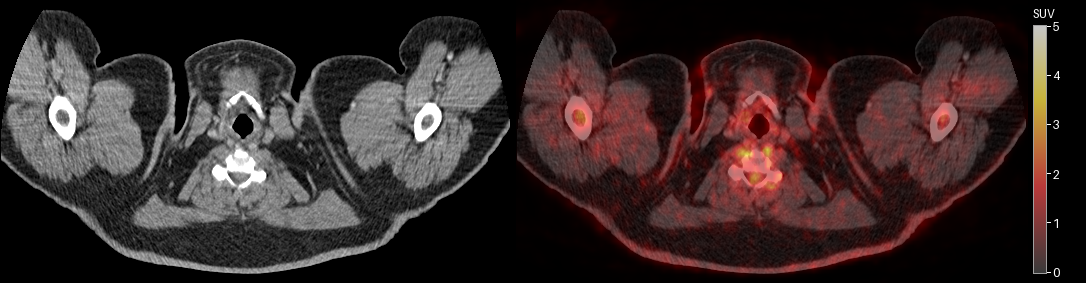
18F-FDG PET/CT, axial view; CT on the left, PET fused with CT on the right.
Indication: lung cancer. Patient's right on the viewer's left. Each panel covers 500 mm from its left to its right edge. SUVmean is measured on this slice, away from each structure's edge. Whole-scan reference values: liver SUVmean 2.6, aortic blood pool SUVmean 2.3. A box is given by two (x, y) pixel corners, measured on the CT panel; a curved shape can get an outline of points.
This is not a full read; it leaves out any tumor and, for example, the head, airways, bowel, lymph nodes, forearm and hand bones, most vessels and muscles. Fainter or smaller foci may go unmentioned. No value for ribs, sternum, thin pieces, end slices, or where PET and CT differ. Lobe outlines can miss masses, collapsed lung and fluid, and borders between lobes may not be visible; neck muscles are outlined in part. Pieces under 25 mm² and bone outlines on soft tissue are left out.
The slice passes through the middle of the neck.
| Structure | Location | Uptake |
|---|---|---|
| left deep back muscles (part) | (248, 190)-(263, 205) | - |
| left humerus | (414, 103)-(441, 141) | SUVmean about 1.3 |
| right humerus | (49, 96)-(75, 140) | SUVmean about 1.7 |
| cervical vertebrae (parts of two levels) | (235, 150)-(247, 157) and outline (228, 156) (231, 156) (234, 165) (240, 169) (249, 162) (249, 159) (253, 159) (253, 171) (260, 172) (262, 170) (265, 172) (265, 177) (260, 182) (251, 180) (247, 185) (240, 186) (251, 177) (252, 172) (229, 169) (226, 162) and (212, 166)-(233, 183) | - |